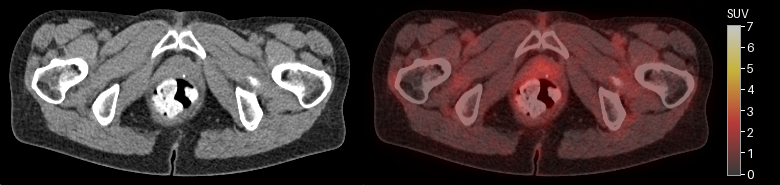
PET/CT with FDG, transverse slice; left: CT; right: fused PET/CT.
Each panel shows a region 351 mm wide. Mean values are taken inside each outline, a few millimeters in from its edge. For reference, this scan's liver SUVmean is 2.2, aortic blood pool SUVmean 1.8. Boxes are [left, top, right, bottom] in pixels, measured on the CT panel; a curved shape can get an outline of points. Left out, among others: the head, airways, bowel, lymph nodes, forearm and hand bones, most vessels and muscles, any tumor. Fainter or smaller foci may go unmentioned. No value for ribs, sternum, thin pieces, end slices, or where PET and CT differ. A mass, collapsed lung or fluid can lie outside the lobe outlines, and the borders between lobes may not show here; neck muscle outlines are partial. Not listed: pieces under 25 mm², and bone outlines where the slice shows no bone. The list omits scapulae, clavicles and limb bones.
The slice passes through the pelvis.
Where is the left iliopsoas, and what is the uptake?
At [267, 40, 290, 59]; SUVmean about 0.9.
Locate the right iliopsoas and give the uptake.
At [68, 34, 96, 54]; SUVmean about 0.8.
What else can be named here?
Left hip bone: [235, 88, 262, 130] and [178, 28, 205, 59]; SUVmean about 0.8
Left gluteus maximus: [199, 110, 315, 159]; SUVmean about 0.7
Right gluteus maximus: [44, 104, 150, 153]; SUVmean about 0.7
Right hip bone: [92, 85, 118, 124] and [151, 29, 177, 58]; SUVmean about 0.9